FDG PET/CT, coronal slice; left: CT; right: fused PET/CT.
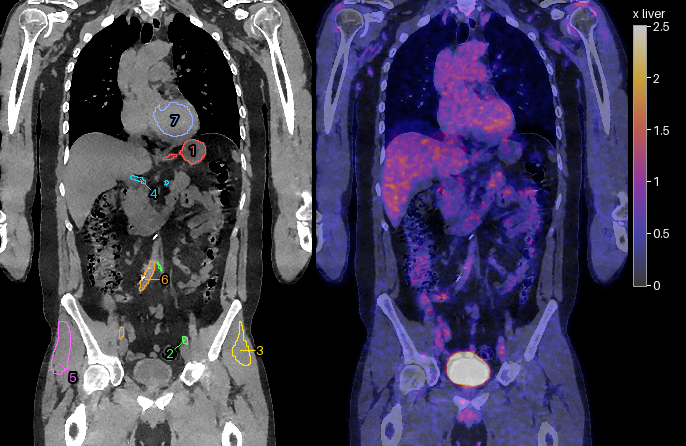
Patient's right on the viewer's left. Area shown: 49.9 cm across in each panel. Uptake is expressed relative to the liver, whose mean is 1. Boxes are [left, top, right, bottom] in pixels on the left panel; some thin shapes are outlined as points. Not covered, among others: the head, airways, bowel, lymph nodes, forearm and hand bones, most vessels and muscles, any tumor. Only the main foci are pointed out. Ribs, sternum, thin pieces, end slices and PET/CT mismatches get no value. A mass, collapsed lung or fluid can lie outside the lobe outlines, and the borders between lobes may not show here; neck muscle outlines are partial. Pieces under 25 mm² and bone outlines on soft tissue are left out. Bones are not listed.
The plane lies in the middle of the trunk.
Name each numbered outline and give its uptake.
1: stomach, mean uptake 0.6 times the liver's
2: left iliac or femoral artery
3: left gluteus medius, mean uptake 0.3 times the liver's
4: portal and splenic vein
5: right gluteus medius, mean uptake 0.3 times the liver's
6: right iliac or femoral artery, mean uptake 0.7 times the liver's
7: left ventricle, mean uptake 1.0 times the liver's
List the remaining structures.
Urinary bladder: [133, 359, 171, 384]; peak above 2.5 times the liver's mean, the top of the scale
Liver: [65, 131, 150, 228]; here 1.0 times the whole liver's mean
Left lower lobe: [197, 120, 239, 145]; mean uptake 0.1 times the liver's
Right lower lobe: [69, 116, 121, 145]; mean uptake 0.5 times the liver's
Right middle lobe: [68, 85, 121, 124]; mean uptake 0.2 times the liver's
Left upper lobe: [168, 12, 237, 126]; mean uptake 0.2 times the liver's
Right upper lobe: [70, 15, 139, 89]; mean uptake 0.2 times the liver's
Pancreas: [126, 187, 148, 216] and [170, 170, 189, 190]; mean uptake 0.8 times the liver's
Spleen: [231, 150, 237, 160]
Myocardium: outline 176,97 187,99 195,106 199,115 199,126 195,133 187,139 178,141 162,140 153,129 153,119 163,134 172,137 187,134 193,125 193,116 188,106 177,101 171,101; mean uptake 0.7 times the liver's
Left atrium: [160, 100, 168, 109]
Right atrium: [120, 99, 150, 135]; mean uptake 0.8 times the liver's
Aorta: [131, 41, 169, 104] and [151, 239, 158, 259]; mean uptake 0.9 times the liver's
Left external iliac or femoral vein: [180, 344, 189, 360]; mean uptake 1.0 times the liver's
Right external iliac vein: [118, 337, 126, 354]; mean uptake 0.8 times the liver's
Inferior vena cava: [129, 134, 144, 150]; mean uptake 0.9 times the liver's
Pulmonary artery: [147, 62, 168, 80]; mean uptake 1.0 times the liver's
Left gluteus minimus: [222, 321, 238, 370]; mean uptake 0.3 times the liver's
Right gluteus minimus: [68, 316, 82, 365]; mean uptake 0.3 times the liver's
Left iliopsoas: [188, 309, 227, 360] and [213, 377, 228, 411]; mean uptake 0.3 times the liver's
Right iliopsoas: [80, 310, 117, 355]; mean uptake 0.3 times the liver's